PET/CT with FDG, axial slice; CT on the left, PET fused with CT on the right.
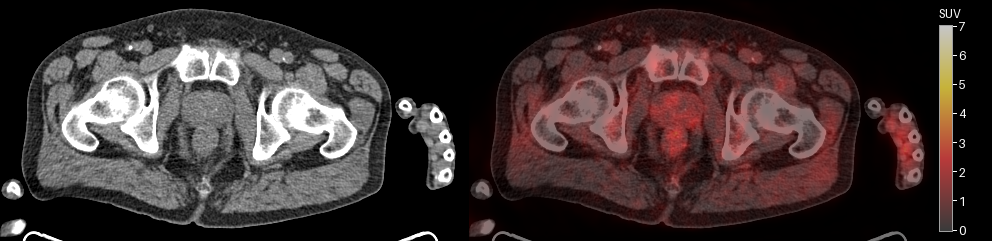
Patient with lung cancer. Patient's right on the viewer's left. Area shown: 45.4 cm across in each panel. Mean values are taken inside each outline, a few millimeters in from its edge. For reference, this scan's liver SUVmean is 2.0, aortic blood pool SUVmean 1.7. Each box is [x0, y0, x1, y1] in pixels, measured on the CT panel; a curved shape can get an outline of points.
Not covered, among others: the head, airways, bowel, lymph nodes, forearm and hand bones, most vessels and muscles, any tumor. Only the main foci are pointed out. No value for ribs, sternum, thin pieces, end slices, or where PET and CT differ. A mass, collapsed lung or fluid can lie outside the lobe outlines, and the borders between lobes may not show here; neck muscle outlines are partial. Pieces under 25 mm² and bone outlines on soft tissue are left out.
The slice passes through the pelvis.
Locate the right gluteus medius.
At [50, 109, 59, 126].
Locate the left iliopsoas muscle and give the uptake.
At [297, 64, 330, 100]; mean SUV 1.2.
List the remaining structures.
Left femoral artery: [284, 52, 293, 63]
Right pubis: [173, 45, 209, 81]; mean SUV 1.3
Right femoral vein: [139, 41, 152, 54]
Right acetabulum and ischium: [122, 75, 158, 152]; mean SUV 1.2
Right femur: [62, 75, 144, 150]; mean SUV 0.6
Left pubis: [210, 52, 239, 85]; mean SUV 1.2
Right gluteus maximus: [45, 147, 181, 206]; mean SUV 0.6
Right iliopsoas muscle: [96, 52, 124, 75]; mean SUV 0.6
Left acetabulum and ischium: [253, 92, 289, 160]; mean SUV 1.2
Left femur: [272, 86, 356, 157]; mean SUV 0.6
Right femoral artery: [128, 42, 138, 49]
Left femoral vein: [270, 49, 283, 61]
Coccyx or lowest sacrum: [200, 187, 207, 195]
Left gluteus maximus: [225, 153, 366, 211]; mean SUV 0.9